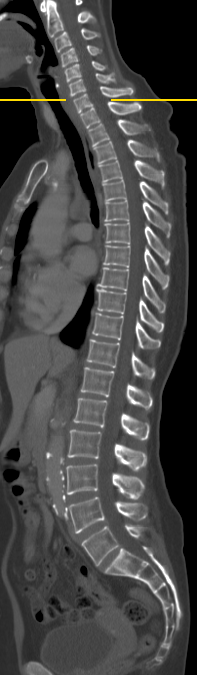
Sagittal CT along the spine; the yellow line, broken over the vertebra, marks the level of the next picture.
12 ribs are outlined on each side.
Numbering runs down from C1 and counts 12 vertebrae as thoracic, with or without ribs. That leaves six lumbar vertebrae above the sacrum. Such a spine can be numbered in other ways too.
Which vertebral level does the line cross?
The slice is at C7.
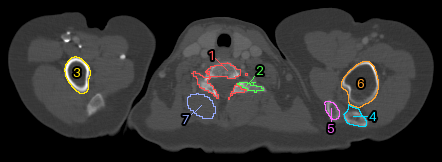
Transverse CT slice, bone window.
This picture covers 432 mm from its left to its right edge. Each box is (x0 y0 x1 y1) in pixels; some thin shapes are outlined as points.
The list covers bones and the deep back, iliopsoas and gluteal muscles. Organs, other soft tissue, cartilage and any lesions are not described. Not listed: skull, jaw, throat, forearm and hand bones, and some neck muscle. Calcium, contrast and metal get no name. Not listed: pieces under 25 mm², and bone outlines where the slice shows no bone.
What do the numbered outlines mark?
1: C7 vertebra
2: T1 vertebra
3: right humerus
4: left scapula
5: left clavicle
6: left humerus
7: right deep back muscles (part)
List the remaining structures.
Right scapula: (86 94 104 115)
Left deep back muscles (part): (228 96 255 122)